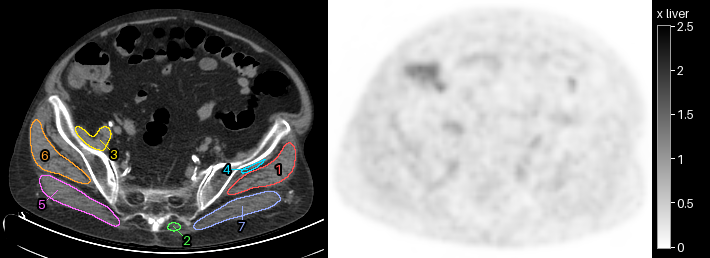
[18F]FDG PET/CT, transverse slice; CT on the left, PET in inverted gray scale on the right.
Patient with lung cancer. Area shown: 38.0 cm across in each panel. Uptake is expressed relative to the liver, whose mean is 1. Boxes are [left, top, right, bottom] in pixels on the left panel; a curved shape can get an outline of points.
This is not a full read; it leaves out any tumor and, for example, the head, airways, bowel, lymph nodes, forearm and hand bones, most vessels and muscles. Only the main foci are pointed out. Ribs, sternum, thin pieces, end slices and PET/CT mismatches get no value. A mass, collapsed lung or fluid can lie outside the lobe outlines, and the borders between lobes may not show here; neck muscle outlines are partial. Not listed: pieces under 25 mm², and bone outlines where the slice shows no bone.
Pelvis.
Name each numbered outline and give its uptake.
1: left gluteus medius, mean uptake 0.3 times the liver's
2: left deep back muscles
3: right iliopsoas, mean uptake 0.3 times the liver's
4: left gluteus minimus
5: right gluteus maximus, mean uptake 0.4 times the liver's
6: right gluteus medius, mean uptake 0.4 times the liver's
7: left gluteus maximus, mean uptake 0.3 times the liver's
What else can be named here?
Left iliac artery: [205, 137, 210, 143]
Right iliac artery: [109, 122, 113, 126]
Left iliac vein: [198, 143, 207, 151]
Right iliac vein: [114, 126, 121, 134]
Right deep back muscles: [132, 219, 147, 228]
Right gluteus minimus: outline 46,108 51,112 55,129 80,158 79,163 61,150 47,133 43,116
Left iliopsoas: [231, 147, 258, 161] and [215, 142, 222, 158]
Left ilium: outline 279,119 289,126 287,134 266,156 238,169 220,194 201,209 200,193 211,172 210,168 221,163 236,163 248,159 261,147; mean uptake 0.3 times the liver's
Right ilium: outline 51,96 56,96 61,102 79,139 108,159 114,177 111,201 96,186 82,156 59,133 55,111 48,100; mean uptake 0.4 times the liver's
Sacrum: outline 110,161 115,164 116,172 122,175 119,179 125,200 136,209 142,207 144,195 134,188 186,188 192,184 194,173 208,169 210,171 200,187 200,209 188,224 171,214 156,231 141,214 123,219 114,206 116,177; mean uptake 0.2 times the liver's